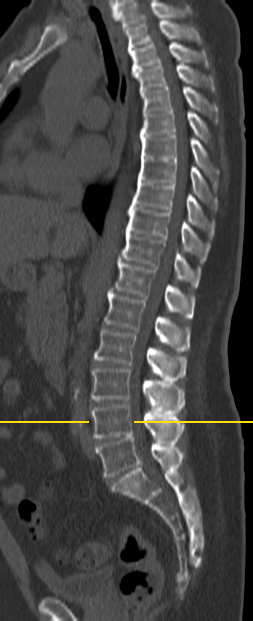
The yellow line on this side view shows where the following axial slice lies.
The slice is at L4.
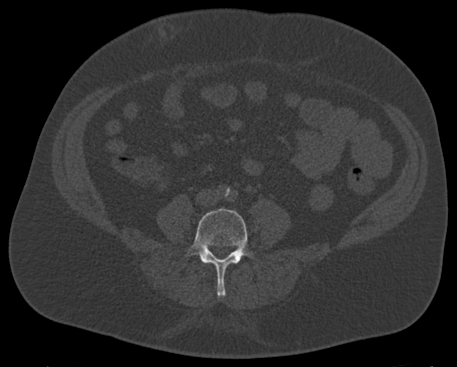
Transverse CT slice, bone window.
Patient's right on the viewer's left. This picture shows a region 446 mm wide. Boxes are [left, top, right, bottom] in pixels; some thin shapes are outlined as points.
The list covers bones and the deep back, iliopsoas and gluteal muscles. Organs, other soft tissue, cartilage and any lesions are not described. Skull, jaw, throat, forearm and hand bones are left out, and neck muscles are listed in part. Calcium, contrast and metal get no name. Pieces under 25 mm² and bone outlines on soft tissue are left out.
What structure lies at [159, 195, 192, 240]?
Right psoas.
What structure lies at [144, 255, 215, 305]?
Right deep back muscles.
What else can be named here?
Left psoas: [252, 200, 287, 245]
Left deep back muscles: [228, 258, 298, 308]
L4 vertebra: [187, 209, 252, 296]